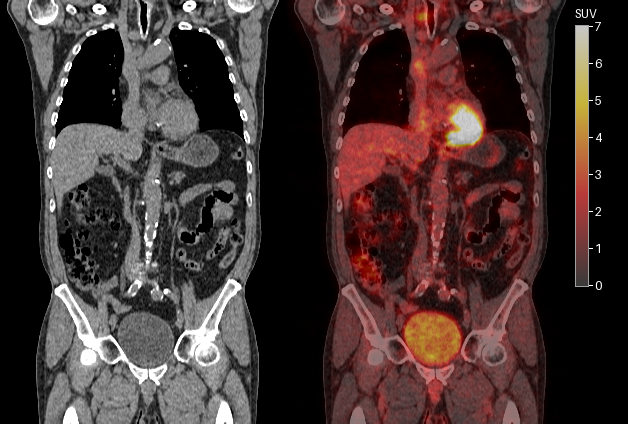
[18F]FDG PET/CT, coronal slice; left: CT; right: fused PET/CT.
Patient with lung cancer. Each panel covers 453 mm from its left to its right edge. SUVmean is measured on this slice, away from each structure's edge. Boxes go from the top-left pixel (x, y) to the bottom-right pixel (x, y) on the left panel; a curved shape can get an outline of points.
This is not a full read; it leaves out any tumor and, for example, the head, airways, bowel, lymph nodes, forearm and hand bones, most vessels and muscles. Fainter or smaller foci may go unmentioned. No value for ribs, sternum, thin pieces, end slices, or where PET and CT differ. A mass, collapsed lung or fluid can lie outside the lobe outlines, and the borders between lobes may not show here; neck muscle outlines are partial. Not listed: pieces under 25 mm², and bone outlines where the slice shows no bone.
The plane lies in the middle of the trunk.
| Structure | Location | Uptake |
|---|---|---|
| bladder | (117, 321) to (173, 365) | SUV up to 4.8 here |
| gallbladder | (96, 165) to (105, 172) | - |
| liver | (52, 124) to (141, 211) | mean SUV 2.1 |
| lower lobe of the left lung | (199, 114) to (242, 136) | mean SUV 0.2 |
| lower lobe of the right lung | (56, 111) to (119, 132) | mean SUV 0.4 |
| middle lobe of the right lung | (59, 83) to (120, 121) | mean SUV 0.4 |
| upper lobe of the left lung | (170, 28) to (239, 119) | mean SUV 0.2 |
| upper lobe of the right lung | (67, 30) to (122, 83) | mean SUV 0.2 |
| pancreas | (171, 171) to (184, 183) and (123, 188) to (128, 198) | mean SUV 0.8 |
| stomach with its contents | (163, 133) to (218, 166) | mean SUV 1.1; in or next to it: peak above the display maximum of SUV 7 |
| heart muscle | outline (179, 98) (191, 101) (197, 111) (198, 123) (190, 134) (181, 138) (172, 138) (163, 134) (160, 126) (168, 131) (178, 133) (188, 128) (192, 121) (192, 116) (187, 107) (174, 102) (175, 99) | mean SUV 5.2 |
| left atrium | (149, 99) to (172, 123) and (146, 98) to (148, 104) | mean SUV 2.6 |
| right atrium | (122, 96) to (147, 128) | mean SUV 2.4 |
| left ventricle | (160, 103) to (191, 132) | above the display maximum of SUV 7 |
| aorta | (144, 161) to (161, 245) and (145, 43) to (169, 65) | mean SUV 1.4 |
| left iliac artery | (151, 285) to (162, 299) and (163, 289) to (176, 299) and (177, 308) to (182, 320) | mean SUV 1.5 |
| right iliac artery | (124, 278) to (141, 295) and (109, 313) to (115, 322) | mean SUV 1.6 |
| left iliac vein | (176, 317) to (181, 327) and (143, 278) to (151, 284) | - |
| right common iliac vein | (126, 272) to (133, 280) | - |
| right iliac vein | (110, 317) to (115, 329) | - |
| IVC | (126, 221) to (139, 262) and (128, 128) to (143, 142) | mean SUV 1.9 |
| portal or splenic vein | (111, 154) to (131, 170) and (169, 180) to (173, 183) | mean SUV 2.0 |
| pulmonary artery | (145, 66) to (168, 83) | mean SUV 1.3 |
| left gluteus medius | (231, 300) to (245, 344) | mean SUV 0.9 |
| right gluteus medius | (46, 313) to (58, 350) | mean SUV 0.9 |
| left gluteus minimus | (220, 300) to (234, 348) | mean SUV 0.8 |
| right gluteus minimus | (59, 300) to (72, 342) | mean SUV 0.9 |
| left iliopsoas muscle | (182, 283) to (223, 327) and (205, 370) to (218, 385) | mean SUV 0.7 |
| right iliopsoas muscle | (74, 295) to (107, 335) and (74, 370) to (91, 387) | mean SUV 0.8 |
| left pelvic bone | outline (227, 280) (237, 281) (239, 288) (235, 294) (226, 300) (213, 339) (201, 340) (199, 344) (198, 342) (195, 352) (186, 361) (177, 359) (174, 355) (174, 349) (179, 336) (184, 330) (195, 330) (200, 327) (207, 313) (217, 301) | mean SUV 1.0 |
| left pubis | (148, 364) to (166, 385) | mean SUV 1.4 |
| right pelvic bone | outline (61, 283) (65, 283) (76, 305) (86, 317) (86, 322) (94, 337) (98, 338) (99, 336) (108, 336) (110, 334) (119, 345) (127, 361) (137, 368) (145, 370) (147, 376) (140, 384) (127, 361) (120, 359) (115, 363) (107, 363) (97, 350) (87, 346) (80, 339) (70, 311) (62, 298) (55, 292) (56, 287) | mean SUV 1.0 |
| left clavicle | (183, 0) to (194, 10) | - |
| right clavicle | (93, 4) to (105, 14) | - |
| left femur | (195, 341) to (219, 365) and (215, 401) to (232, 423) | mean SUV 0.6 |
| right femur | (80, 347) to (96, 365) and (63, 407) to (78, 423) | mean SUV 0.6 |
| left humerus | (227, 0) to (255, 12) | mean SUV 0.8 |
| right humerus | (28, 0) to (57, 23) | mean SUV 0.5 |
| right scapula | (66, 4) to (74, 12) | - |
| right ribs | (102, 24) to (113, 29) and (85, 30) to (95, 35) and (73, 45) to (80, 53) and (64, 62) to (70, 70) and (60, 79) to (66, 85) and (57, 98) to (61, 106) and (52, 113) to (56, 125) and (49, 137) to (54, 147) and (47, 167) to (51, 177) and (50, 199) to (54, 209) | - |
| left ribs | (179, 23) to (191, 29) and (199, 28) to (209, 33) and (216, 39) to (223, 48) and (224, 56) to (231, 65) and (228, 73) to (234, 83) and (234, 94) to (239, 102) and (240, 111) to (246, 121) and (243, 131) to (249, 142) and (247, 161) to (251, 172) and (246, 193) to (251, 203) | - |
Increased uptake in or close to the bladder lies at (119, 326) to (128, 342), (131, 325) to (150, 359) and (133, 321) to (140, 333); highest among them: SUV up to 4.8 here.
There is a focus of increased uptake in the lower neck or upper chest, right of the midline (SUV up to 4.4 here), at (129, 11) to (141, 20). Focal uptake in the chest, right of the midline, at (127, 60) to (136, 74): SUV up to 4.0 here.